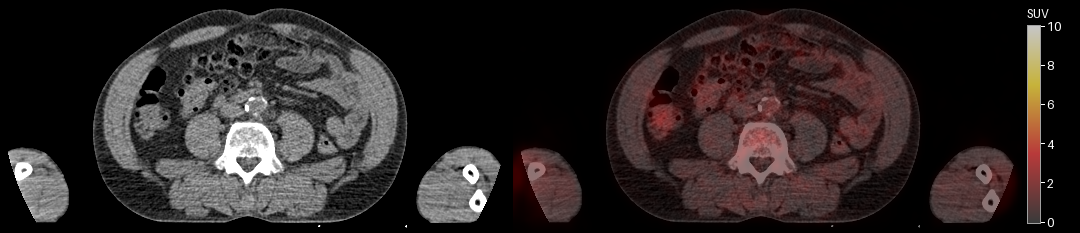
18F-FDG PET/CT, transverse slice; left: CT; right: fused PET/CT.
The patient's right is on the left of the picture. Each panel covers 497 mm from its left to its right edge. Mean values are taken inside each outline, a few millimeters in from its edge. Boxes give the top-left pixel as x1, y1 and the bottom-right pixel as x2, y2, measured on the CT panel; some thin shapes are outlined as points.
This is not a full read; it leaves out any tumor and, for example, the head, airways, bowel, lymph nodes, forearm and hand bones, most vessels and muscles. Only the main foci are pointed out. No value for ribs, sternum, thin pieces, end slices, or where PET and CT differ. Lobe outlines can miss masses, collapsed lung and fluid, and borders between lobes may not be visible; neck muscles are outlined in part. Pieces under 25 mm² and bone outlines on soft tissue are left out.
Abdominal level.
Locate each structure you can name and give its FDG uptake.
The aorta is at x1=244 y1=97 x2=265 y2=113, SUVmean 1.4. Inferior vena cava x1=220 y1=104 x2=242 y2=116: SUVmean 0.9. The left deep back muscles are at x1=254 y1=171 x2=320 y2=212, SUVmean 0.7. The right deep back muscles are at x1=174 y1=171 x2=243 y2=212, SUVmean 0.8. The left psoas is at x1=280 y1=113 x2=311 y2=158, SUVmean 0.5. The right psoas is at x1=186 y1=113 x2=222 y2=155, SUVmean 0.7. The vertebra is at x1=215 y1=124 x2=282 y2=183, SUVmean 1.5.